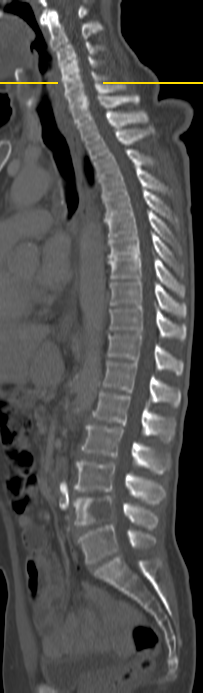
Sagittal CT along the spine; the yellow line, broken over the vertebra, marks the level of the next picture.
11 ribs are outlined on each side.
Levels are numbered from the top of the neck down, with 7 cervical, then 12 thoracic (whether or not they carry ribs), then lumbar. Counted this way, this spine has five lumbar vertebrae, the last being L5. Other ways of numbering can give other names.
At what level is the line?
The line crosses the C5 vertebral body.
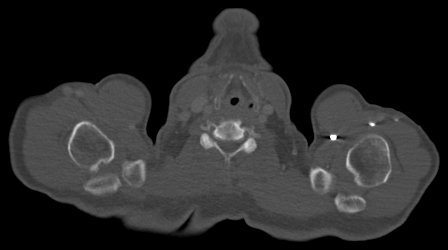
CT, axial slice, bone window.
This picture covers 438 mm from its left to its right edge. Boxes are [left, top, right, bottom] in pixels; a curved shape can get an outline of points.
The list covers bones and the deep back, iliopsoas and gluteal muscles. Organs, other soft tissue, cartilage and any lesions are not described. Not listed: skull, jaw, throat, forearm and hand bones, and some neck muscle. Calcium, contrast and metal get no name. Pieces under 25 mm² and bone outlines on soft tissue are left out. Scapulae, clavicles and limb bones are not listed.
C5 vertebra: [200, 121, 259, 140] and [200, 135, 224, 154] and [229, 149, 254, 157]. Part of C6: [240, 138, 256, 149]. Left deep back muscles (part) at [236, 159, 252, 181]. The right deep back muscles (part) are at [199, 160, 216, 178].